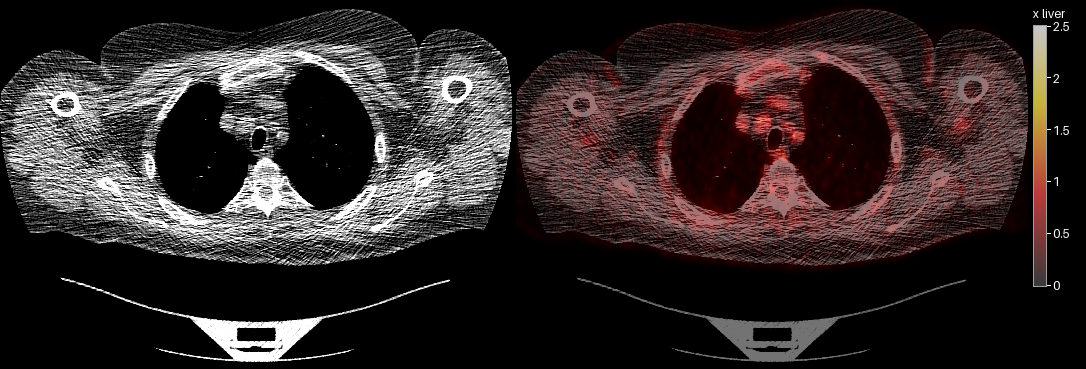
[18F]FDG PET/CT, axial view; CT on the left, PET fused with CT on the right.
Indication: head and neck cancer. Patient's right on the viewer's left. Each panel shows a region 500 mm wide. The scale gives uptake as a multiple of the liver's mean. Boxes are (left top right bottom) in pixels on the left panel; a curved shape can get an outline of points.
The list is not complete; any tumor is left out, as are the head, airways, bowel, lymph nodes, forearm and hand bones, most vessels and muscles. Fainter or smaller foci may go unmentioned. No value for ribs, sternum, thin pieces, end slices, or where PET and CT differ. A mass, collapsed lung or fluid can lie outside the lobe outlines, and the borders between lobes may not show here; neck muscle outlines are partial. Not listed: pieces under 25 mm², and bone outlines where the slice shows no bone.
Thoracic level.
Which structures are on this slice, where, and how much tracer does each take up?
Structures:
Left lower lobe: (310 202 332 207)
Left upper lobe: (273 70 372 205); mean uptake 0.1 times the liver's
Right upper lobe: (156 87 254 213); mean uptake 0.2 times the liver's
Left deep back muscles: (272 209 305 233); mean uptake 0.4 times the liver's
Right deep back muscles: (228 209 264 236); mean uptake 0.4 times the liver's
Left humerus: (441 75 471 103); mean uptake 0.2 times the liver's
Right humerus: (50 92 80 117); mean uptake 0.2 times the liver's
Left scapula: outline 421,170 432,174 431,181 417,190 403,212 383,227 373,231 372,226 395,216 410,200 416,174; mean uptake 0.4 times the liver's
Right scapula: outline 103,177 109,177 115,182 124,202 133,212 144,219 160,220 167,226 138,218 128,212 117,194 99,187 97,182
Sternum: (223 56 281 88)
Vertebrae (parts of two levels): (254 162 276 170) and (235 176 296 214)
Right ribs: (158 83 186 119) and (146 155 155 178) and (225 180 250 211) and outline 161,199 182,212 193,212 201,220 209,220 198,223 174,218 165,210 160,202
Left ribs: (310 55 348 80) and (375 136 384 162) and (281 177 306 206) and outline 371,186 373,187 371,196 358,211 353,214 334,216